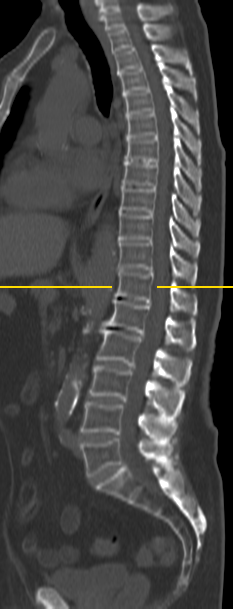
The yellow line on this side view shows where the following axial slice lies.
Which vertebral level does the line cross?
The line crosses the T12 vertebral body.
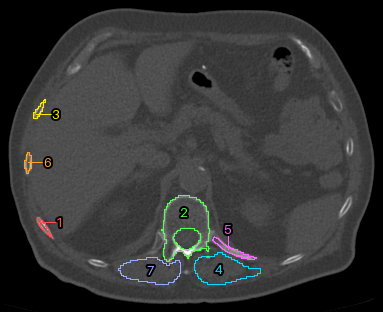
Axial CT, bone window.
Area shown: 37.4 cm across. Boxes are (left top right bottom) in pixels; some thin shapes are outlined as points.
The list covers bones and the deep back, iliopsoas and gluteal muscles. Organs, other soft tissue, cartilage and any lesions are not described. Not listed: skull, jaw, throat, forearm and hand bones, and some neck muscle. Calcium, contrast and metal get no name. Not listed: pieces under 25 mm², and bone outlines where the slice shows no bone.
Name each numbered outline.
1: right rib 10
2: T12
3: right rib 8
4: left paraspinal muscles
5: left rib 12
6: right rib 9
7: right paraspinal muscles
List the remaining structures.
Left rib 8: (331 91 342 110)
Left rib 9: (346 139 353 153)
Left rib 10: (340 195 351 216)
Left rib 11: (281 254 303 264)
Right rib 11: (87 259 106 267)
Right rib 12: (150 237 161 252)